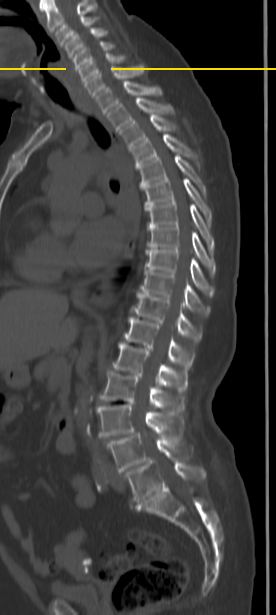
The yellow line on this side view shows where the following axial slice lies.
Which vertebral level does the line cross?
The slice is at C6.
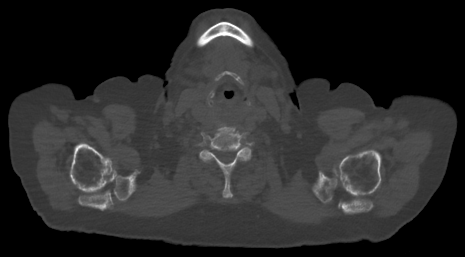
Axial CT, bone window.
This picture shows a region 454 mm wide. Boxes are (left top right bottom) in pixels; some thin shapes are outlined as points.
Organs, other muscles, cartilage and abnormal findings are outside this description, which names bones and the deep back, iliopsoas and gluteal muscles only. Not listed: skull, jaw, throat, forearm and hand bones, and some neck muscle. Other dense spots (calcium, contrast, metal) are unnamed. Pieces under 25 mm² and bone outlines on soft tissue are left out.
| Structure | Location |
|---|---|
| part of C5 | (219 127 231 129) |
| C6 vertebra | (198 129 246 149) and (238 157 249 160) |
| part of C7 | outline 244,147 250,149 250,155 240,156 235,161 229,173 231,196 224,197 226,179 223,170 214,159 201,158 199,154 207,150 221,163 230,164 |
| left clavicle | (313 173 337 201) |
| right clavicle | (114 174 136 200) |
| left humerus | (338 149 381 196) |
| right humerus | (70 143 113 192) |
| left scapula | (340 196 371 213) and (336 172 341 185) |
| right scapula | (79 172 116 210) |
| left deep back muscles (part) | (235 167 261 196) |
| right deep back muscles (part) | (192 167 219 194) |